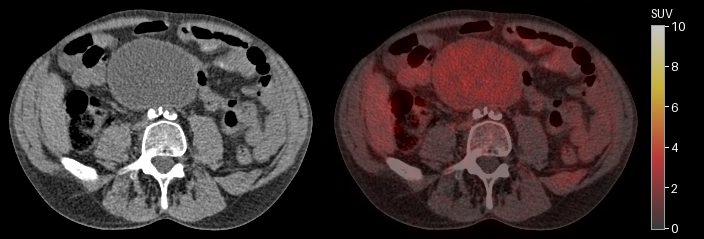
18F-FDG PET/CT, axial slice; CT on the left, PET fused with CT on the right.
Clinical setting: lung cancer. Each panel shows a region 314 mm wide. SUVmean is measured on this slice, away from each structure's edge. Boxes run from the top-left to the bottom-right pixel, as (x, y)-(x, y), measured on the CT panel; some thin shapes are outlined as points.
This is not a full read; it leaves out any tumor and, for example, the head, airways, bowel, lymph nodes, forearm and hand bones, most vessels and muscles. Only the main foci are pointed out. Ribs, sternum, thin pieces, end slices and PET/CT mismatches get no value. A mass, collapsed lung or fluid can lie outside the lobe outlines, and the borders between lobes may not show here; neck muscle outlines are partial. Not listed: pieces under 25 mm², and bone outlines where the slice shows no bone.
Lower abdomen, at the iliac crests.
[{"structure": "liver", "location": "(41, 74)-(69, 152)", "uptake": "SUVmean 1.8"}, {"structure": "left common iliac artery", "location": "(164, 110)-(176, 118)"}, {"structure": "right common iliac artery", "location": "(147, 108)-(160, 118)"}, {"structure": "left deep back muscles", "location": "(170, 177)-(222, 218)", "uptake": "SUVmean 0.6"}, {"structure": "right deep back muscles", "location": "(104, 177)-(157, 220)", "uptake": "SUVmean 0.5"}, {"structure": "left psoas", "location": "(190, 116)-(222, 163)", "uptake": "SUVmean 0.7"}, {"structure": "right psoas", "location": "(95, 125)-(131, 161)", "uptake": "SUVmean 0.7"}, {"structure": "right ilium", "location": "(60, 157)-(97, 181)"}, {"structure": "vertebra", "location": "outline (161, 120) (179, 125) (186, 144) (182, 155) (149, 157) (149, 163) (160, 174) (168, 173) (177, 165) (182, 167) (183, 175) (172, 176) (166, 185) (166, 207) (161, 206) (161, 187) (151, 173) (144, 172) (142, 167) (134, 178) (130, 176) (131, 170) (120, 173) (143, 153) (146, 128)", "uptake": "SUVmean 1.0"}]